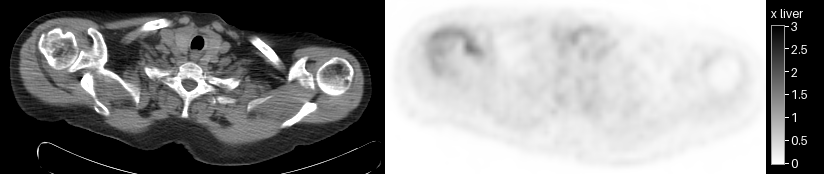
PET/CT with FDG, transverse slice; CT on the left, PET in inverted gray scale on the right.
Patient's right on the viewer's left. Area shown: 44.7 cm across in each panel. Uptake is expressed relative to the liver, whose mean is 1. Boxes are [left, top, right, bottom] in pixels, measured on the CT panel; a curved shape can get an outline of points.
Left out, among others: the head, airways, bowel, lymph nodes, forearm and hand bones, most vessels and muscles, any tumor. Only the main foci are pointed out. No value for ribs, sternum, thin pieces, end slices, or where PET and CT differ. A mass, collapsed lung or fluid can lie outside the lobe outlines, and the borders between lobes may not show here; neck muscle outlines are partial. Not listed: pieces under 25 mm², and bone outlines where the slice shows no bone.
Lower neck and top of the chest.
The left thyroid lobe is at [203, 39, 219, 61]. Right thyroid lobe: [176, 35, 190, 53]. The left deep back muscles are at [190, 97, 212, 119], mean uptake 0.6 times the liver's. The right deep back muscles are at [158, 89, 179, 111], mean uptake 0.5 times the liver's. Left clavicle at outline 257,40 265,44 274,53 278,59 277,64 255,44. The right clavicle is at [142, 20, 166, 30]. Left humerus [316, 58, 352, 95]: mean uptake 0.1 times the liver's. Right humerus, [39, 29, 78, 68], mean uptake 0.8 times the liver's. Left scapula: [288, 58, 315, 88] and outline 306,102 315,104 316,108 291,124 284,124. Right scapula outline 89,29 97,32 103,42 106,55 103,68 116,74 137,96 136,99 130,96 112,75 93,70 94,94 107,113 97,110 90,94 81,85 86,69 68,69 81,51 92,49 94,39: mean uptake 0.6 times the liver's. Vertebrae (parts of two levels): [179, 62, 202, 77] and outline 179,73 185,76 180,84 187,92 197,87 196,77 201,77 214,89 214,92 207,91 191,99 185,117 182,116 184,99 174,88 160,80 164,77 176,77. Right rib at [145, 68, 172, 78]. Left ribs: [209, 76, 238, 89] and [217, 96, 233, 102].
Focal uptake at the level of the lower neck, 12 cm right of the midline, next to the right scapula, at [82, 44, 89, 50]: peak uptake 1.5 times the liver's mean.